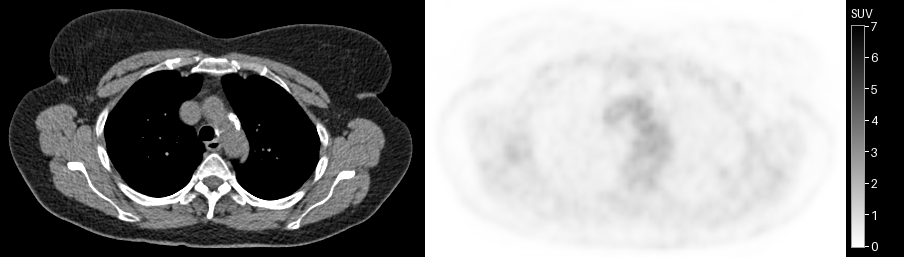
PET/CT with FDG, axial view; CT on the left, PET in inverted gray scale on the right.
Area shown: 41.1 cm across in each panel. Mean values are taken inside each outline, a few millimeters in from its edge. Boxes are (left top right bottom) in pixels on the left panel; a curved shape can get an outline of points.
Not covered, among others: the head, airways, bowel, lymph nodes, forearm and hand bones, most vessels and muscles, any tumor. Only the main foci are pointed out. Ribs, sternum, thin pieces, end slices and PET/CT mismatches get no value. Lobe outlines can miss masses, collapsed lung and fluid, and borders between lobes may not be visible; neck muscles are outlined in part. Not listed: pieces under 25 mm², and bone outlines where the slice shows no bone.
Thoracic level.
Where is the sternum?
At (193 58 236 73).
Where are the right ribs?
At (141 61 172 77) and (96 110 106 135) and (99 147 109 170) and outline 194,175 194,185 178,201 170,203 139,203 127,195 119,184 148,198 163,198 184,188.
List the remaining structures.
Left scapula: outline 345,170 353,171 354,174 337,182 325,201 306,212 297,227 290,227 291,223 328,195 339,173
Left upper lobe: (222 76 318 183); SUVmean 0.5
Right upper lobe: (105 71 203 197); SUVmean 0.4
Left ribs: (261 68 289 92) and (318 124 327 146) and (315 158 326 181) and outline 231,174 245,191 265,201 277,201 301,191 303,194 289,206 278,209 254,205 247,202 231,185
Aorta: (205 98 246 155); SUVmean 1.9
Vertebrae (parts of two levels): (198 154 229 178) and (196 182 207 189) and (219 182 229 189) and (196 188 229 218) and (181 195 193 203) and (233 195 244 203); SUVmean 1.3
Left lower lobe: (238 175 301 200); SUVmean 0.5
Right deep back muscles: (178 198 206 217); SUVmean 0.8
Left deep back muscles: (216 198 247 218); SUVmean 0.7
Right scapula: outline 69,162 81,163 93,187 121,210 130,213 135,218 128,220 119,217 117,209 92,189 86,176 80,170 69,168